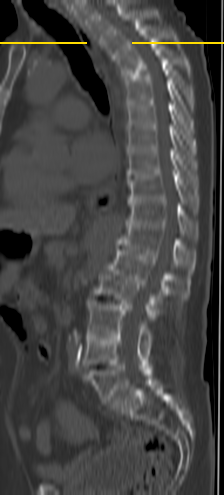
Sagittal CT along the spine; the yellow line, broken over the vertebra, marks the level of the next picture.
The slice is at T3.
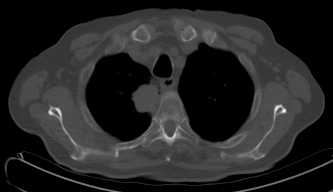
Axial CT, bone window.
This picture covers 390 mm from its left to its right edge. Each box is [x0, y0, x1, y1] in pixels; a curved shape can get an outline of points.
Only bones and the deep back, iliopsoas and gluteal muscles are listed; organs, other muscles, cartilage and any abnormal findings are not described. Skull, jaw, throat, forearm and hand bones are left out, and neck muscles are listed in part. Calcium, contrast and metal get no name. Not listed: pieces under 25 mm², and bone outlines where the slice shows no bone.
Structures:
- Part of T2: [167, 93, 175, 95]
- T3 vertebra: [156, 97, 183, 121] and [166, 140, 173, 145]
- Part of T4: outline 160,122 168,137 173,135 178,124 192,137 192,141 183,138 174,140 159,138 146,144 145,140 159,128
- Left 1st rib: [205, 31, 224, 48]
- Left 2nd rib: [239, 55, 253, 72]
- Left 3rd rib: [251, 92, 259, 118]
- Left 4th rib: [213, 133, 244, 147] and [184, 120, 188, 128]
- Right 2nd rib: [81, 65, 93, 82]
- Right 3rd rib: [84, 108, 97, 130]
- Right 4th rib: [121, 139, 138, 148] and [141, 119, 155, 141]
- Sternum: [175, 20, 183, 29]
- Left clavicle: [180, 25, 198, 40]
- Right clavicle: [129, 25, 150, 41]
- Left scapula: outline 278,104 285,108 285,112 276,116 272,129 259,146 259,150 264,155 259,158 237,156 254,147 269,130 273,122 273,109
- Right scapula: outline 50,106 60,109 63,125 76,142 101,152 89,153 82,159 74,158 72,155 75,148 59,120 49,114
- Left deep back muscles: [173, 140, 196, 159]
- Right deep back muscles: [145, 140, 164, 157]